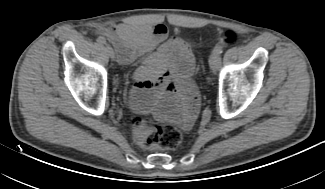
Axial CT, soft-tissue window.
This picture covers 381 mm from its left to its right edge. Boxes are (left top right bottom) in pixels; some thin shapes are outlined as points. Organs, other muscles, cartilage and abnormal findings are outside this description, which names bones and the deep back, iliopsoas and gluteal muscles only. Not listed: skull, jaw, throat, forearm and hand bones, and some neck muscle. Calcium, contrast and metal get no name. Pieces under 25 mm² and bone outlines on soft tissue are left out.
Pelvic level.
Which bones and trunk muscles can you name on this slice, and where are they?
Left ilium at (219 48 267 118). Right ilium at (62 42 106 114). The sacrum is at (142 154 174 168) and (180 154 193 164) and (126 154 138 162). Left gluteus maximus at outline 286,115 297,115 295,126 288,134 209,163 198,161 206,149 249,127. The right gluteus maximus is at outline 23,104 114,145 121,152 124,161 117,163 35,135 24,121. Left gluteus medius: (245 52 306 123). Right gluteus medius at (19 48 57 113). The left gluteus minimus is at outline 276,50 282,53 281,77 266,99 256,109 245,113 264,85 271,56. The right gluteus minimus is at outline 48,44 52,44 55,49 59,77 76,106 63,99 44,76 42,59. Left iliopsoas at (223 34 272 62). Right iliopsoas at (59 29 106 63).